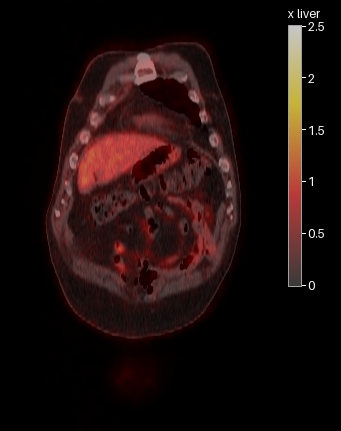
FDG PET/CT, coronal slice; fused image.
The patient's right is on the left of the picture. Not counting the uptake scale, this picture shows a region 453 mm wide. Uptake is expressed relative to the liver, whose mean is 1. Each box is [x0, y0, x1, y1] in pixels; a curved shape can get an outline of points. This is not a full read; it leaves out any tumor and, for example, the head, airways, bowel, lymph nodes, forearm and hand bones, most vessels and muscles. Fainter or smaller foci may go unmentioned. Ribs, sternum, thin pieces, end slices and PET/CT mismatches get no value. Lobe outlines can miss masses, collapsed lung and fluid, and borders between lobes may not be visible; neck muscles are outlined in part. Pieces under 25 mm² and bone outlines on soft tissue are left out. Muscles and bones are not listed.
The plane lies in the front part of the trunk.
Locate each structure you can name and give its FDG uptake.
[{"structure": "liver", "location": "[77, 134, 162, 193]", "uptake": "here 0.9 times the whole liver's mean"}, {"structure": "left upper lobe", "location": "[140, 78, 199, 124]", "uptake": "mean uptake 0.2 times the liver's"}, {"structure": "stomach", "location": "[130, 144, 181, 183]", "uptake": "mean uptake 0.4 times the liver's"}, {"structure": "right ventricle", "location": "[136, 116, 168, 130]"}]